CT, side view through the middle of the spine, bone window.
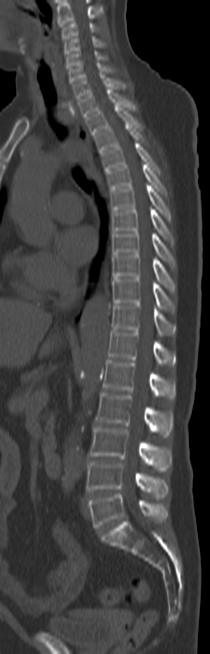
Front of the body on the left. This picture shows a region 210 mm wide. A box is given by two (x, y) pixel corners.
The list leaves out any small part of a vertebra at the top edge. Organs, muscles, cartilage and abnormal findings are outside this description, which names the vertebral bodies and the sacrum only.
The vertebral bodies shown are:
C2: (58, 0)-(73, 26) (cut by the top edge)
C3: (62, 25)-(77, 38)
C4: (63, 40)-(79, 52)
C5: (66, 54)-(79, 65)
C6: (69, 69)-(82, 80)
C7: (74, 82)-(89, 95)
T1: (79, 98)-(96, 114)
T2: (86, 114)-(106, 131)
T3: (95, 132)-(115, 149)
T4: (101, 150)-(122, 168)
T5: (107, 168)-(130, 188)
T6: (110, 189)-(133, 209)
T7: (111, 210)-(137, 230)
T8: (111, 234)-(138, 251)
T9: (113, 256)-(139, 275)
T10: (113, 279)-(139, 302)
T11: (111, 306)-(139, 329)
T12: (108, 333)-(138, 356)
L1: (104, 361)-(133, 389)
L2: (98, 394)-(130, 422)
L3: (91, 429)-(127, 455)
L4: (88, 462)-(121, 488)
L5: (91, 495)-(123, 524)
Sacrum and coccyx: (101, 519)-(182, 623)